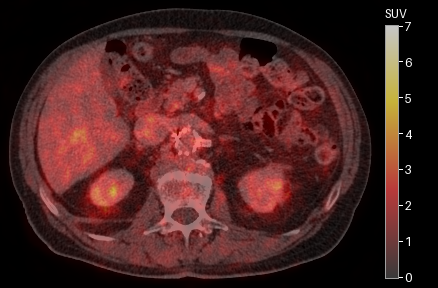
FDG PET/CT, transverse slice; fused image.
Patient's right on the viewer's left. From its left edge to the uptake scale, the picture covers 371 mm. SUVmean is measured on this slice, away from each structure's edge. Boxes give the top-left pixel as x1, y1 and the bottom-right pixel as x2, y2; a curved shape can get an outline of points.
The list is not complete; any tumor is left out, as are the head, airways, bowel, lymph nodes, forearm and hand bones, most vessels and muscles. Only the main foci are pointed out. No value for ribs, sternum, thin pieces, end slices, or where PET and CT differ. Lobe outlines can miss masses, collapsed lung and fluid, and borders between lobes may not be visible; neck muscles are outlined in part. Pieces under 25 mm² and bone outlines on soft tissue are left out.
Abdominal level.
| Structure | Location | Uptake |
|---|---|---|
| left adrenal | x1=219 y1=135 x2=236 y2=140 | - |
| right adrenal | x1=136 y1=142 x2=145 y2=149 | - |
| gallbladder | x1=100 y1=59 x2=119 y2=93 | mean SUV 1.5 |
| left kidney | x1=239 y1=164 x2=285 y2=212 | mean SUV 2.2 |
| right kidney | x1=89 y1=168 x2=133 y2=206 | mean SUV 2.5 |
| liver | x1=37 y1=44 x2=128 y2=192 | mean SUV 1.9 |
| pancreas | x1=163 y1=79 x2=188 y2=110 | mean SUV 1.8 |
| aorta | x1=176 y1=125 x2=199 y2=152 | mean SUV 2.0 |
| IVC | x1=134 y1=115 x2=167 y2=144 | mean SUV 2.3 |
| left paraspinal muscles | x1=194 y1=230 x2=273 y2=263 | mean SUV 1.0 |
| right paraspinal muscles | x1=102 y1=236 x2=182 y2=263 | mean SUV 1.1 |
| left psoas muscle | x1=213 y1=190 x2=227 y2=215 | - |
| right psoas muscle | x1=143 y1=191 x2=158 y2=217 | mean SUV 0.9 |
| vertebrae (parts of two levels) | x1=197 y1=161 x2=208 y2=166 and x1=145 y1=173 x2=227 y2=238 | mean SUV 1.5 |
| right ribs | x1=40 y1=187 x2=56 y2=214 and x1=88 y1=233 x2=111 y2=240 | - |
| left ribs | x1=326 y1=184 x2=339 y2=207 and x1=286 y1=230 x2=298 y2=234 | - |